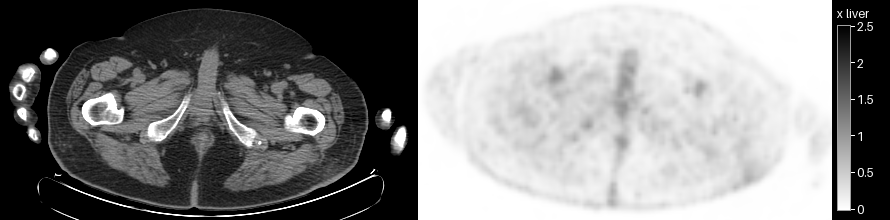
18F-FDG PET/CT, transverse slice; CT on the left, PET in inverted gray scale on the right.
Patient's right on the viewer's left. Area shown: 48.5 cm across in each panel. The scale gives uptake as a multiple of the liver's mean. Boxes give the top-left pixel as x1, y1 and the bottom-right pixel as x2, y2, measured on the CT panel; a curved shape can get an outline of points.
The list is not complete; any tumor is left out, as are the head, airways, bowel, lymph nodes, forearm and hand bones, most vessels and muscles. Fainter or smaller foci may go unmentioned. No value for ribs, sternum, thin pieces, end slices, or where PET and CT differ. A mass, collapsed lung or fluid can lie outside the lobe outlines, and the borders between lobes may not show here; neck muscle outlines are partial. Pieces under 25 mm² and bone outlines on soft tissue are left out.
The slice passes through the pelvis.
The left gluteus maximus is at x1=227 y1=145 x2=319 y2=190, mean uptake 0.3 times the liver's. Right gluteus maximus x1=91 y1=135 x2=166 y2=184: mean uptake 0.4 times the liver's. The left inferior pubic (ischiopubic) ramus and ischium are at outline 222,99 236,120 255,132 256,142 252,146 242,143 230,129 222,110, mean uptake 0.5 times the liver's. Right inferior pubic (ischiopubic) ramus and ischium outline 186,96 189,97 188,103 176,125 162,140 151,140 148,136 150,124 173,114: mean uptake 0.6 times the liver's. Left femur, x1=285 y1=107 x2=324 y2=135, mean uptake 0.4 times the liver's. Right femur, x1=82 y1=94 x2=122 y2=125, mean uptake 0.5 times the liver's.